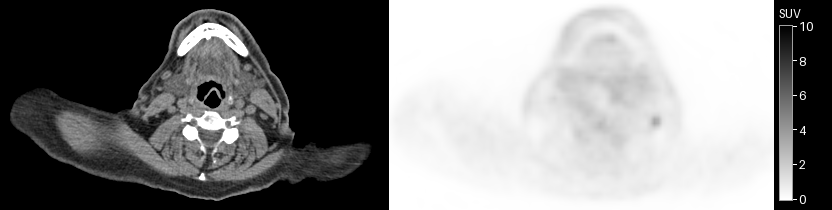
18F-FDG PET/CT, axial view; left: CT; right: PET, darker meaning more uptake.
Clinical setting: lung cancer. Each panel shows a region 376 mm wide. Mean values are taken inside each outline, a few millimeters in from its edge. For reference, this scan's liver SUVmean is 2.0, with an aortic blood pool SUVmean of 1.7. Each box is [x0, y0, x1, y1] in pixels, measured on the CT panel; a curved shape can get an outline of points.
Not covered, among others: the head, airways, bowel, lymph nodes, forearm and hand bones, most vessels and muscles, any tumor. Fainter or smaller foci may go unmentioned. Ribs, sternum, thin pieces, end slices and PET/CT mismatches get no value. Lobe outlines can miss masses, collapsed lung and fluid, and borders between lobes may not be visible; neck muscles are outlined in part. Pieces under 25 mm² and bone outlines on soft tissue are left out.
Level of the middle cervical spine.
Cervical vertebrae (parts of two levels) [183, 112, 239, 128] and [183, 125, 197, 139] and [223, 129, 237, 137] and [223, 137, 235, 142]: SUVmean 2.0.